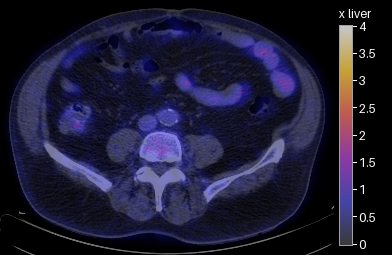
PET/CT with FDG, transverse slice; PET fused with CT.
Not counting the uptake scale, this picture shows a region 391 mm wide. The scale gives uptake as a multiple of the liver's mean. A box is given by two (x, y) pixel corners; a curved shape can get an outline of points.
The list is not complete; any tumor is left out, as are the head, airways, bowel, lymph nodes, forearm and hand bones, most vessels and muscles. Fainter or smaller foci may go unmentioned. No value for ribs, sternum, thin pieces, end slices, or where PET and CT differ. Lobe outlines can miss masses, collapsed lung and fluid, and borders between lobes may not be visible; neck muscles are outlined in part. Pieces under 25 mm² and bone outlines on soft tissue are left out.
Level of the iliac crests.
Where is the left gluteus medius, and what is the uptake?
At (221, 165)-(273, 196); mean uptake 0.3 times the liver's.
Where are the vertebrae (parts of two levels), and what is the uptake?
At (139, 132)-(181, 162) and (135, 168)-(146, 178) and (172, 169)-(184, 179) and outline (147, 170) (158, 178) (169, 172) (178, 178) (163, 186) (160, 194) (160, 210) (156, 208) (153, 184) (139, 179); mean uptake 0.9 times the liver's.
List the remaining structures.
Left psoas: (188, 136)-(219, 166); mean uptake 0.3 times the liver's
Right psoas: (109, 130)-(137, 161); mean uptake 0.3 times the liver's
Aorta: (161, 109)-(178, 124)
Left ilium: outline (279, 140) (283, 142) (283, 150) (276, 162) (272, 161) (236, 178) (207, 200) (204, 192) (210, 185) (251, 168); mean uptake 0.5 times the liver's
Left deep back muscles: (165, 185)-(203, 222); mean uptake 0.3 times the liver's
Right ilium: outline (46, 147) (51, 147) (74, 163) (101, 176) (110, 186) (103, 190) (81, 173) (53, 158)
Right gluteus medius: (58, 169)-(91, 187)
Inferior vena cava: (138, 114)-(156, 130); mean uptake 0.8 times the liver's
Right deep back muscles: (111, 180)-(152, 218); mean uptake 0.4 times the liver's